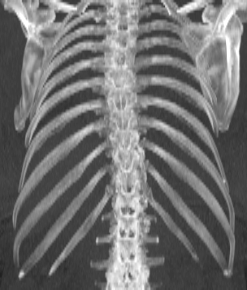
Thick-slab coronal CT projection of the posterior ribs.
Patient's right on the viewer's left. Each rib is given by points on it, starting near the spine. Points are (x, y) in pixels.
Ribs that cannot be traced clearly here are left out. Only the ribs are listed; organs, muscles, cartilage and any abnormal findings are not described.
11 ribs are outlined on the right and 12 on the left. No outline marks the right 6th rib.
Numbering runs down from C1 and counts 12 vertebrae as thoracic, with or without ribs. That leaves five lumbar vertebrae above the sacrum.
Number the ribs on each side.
Right 2nd rib: (97, 2) (73, 9)
Right 3rd rib: (94, 15) (73, 22)
Left 3rd rib: (153, 8) (174, 18)
Right 4th rib: (94, 29) (72, 36) (50, 59)
Left 4th rib: (152, 25) (173, 27)
Right 5th rib: (93, 51)
Left 5th rib: (151, 41) (172, 41)
Left 6th rib: (149, 60) (170, 61) (190, 70)
Right 7th rib: (90, 82) (69, 90) (49, 103)
Left 7th rib: (148, 80) (169, 82) (190, 94)
Right 8th rib: (91, 105) (71, 113) (52, 127)
Left 8th rib: (149, 100) (171, 107) (193, 123)
Right 9th rib: (94, 126) (75, 140) (55, 155)
Left 9th rib: (152, 122) (174, 135) (197, 153)
Right 10th rib: (97, 151) (78, 170) (58, 189)
Left 10th rib: (155, 148) (177, 166) (200, 186)
Right 11th rib: (99, 174) (79, 200) (57, 226)
Left 11th rib: (157, 176) (179, 203) (199, 228)
Right 12th rib: (100, 206) (78, 235) (57, 262)
Left 12th rib: (158, 207) (178, 232)